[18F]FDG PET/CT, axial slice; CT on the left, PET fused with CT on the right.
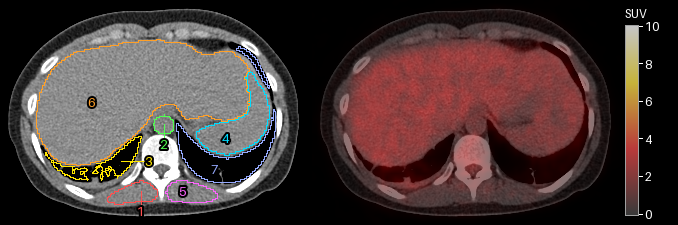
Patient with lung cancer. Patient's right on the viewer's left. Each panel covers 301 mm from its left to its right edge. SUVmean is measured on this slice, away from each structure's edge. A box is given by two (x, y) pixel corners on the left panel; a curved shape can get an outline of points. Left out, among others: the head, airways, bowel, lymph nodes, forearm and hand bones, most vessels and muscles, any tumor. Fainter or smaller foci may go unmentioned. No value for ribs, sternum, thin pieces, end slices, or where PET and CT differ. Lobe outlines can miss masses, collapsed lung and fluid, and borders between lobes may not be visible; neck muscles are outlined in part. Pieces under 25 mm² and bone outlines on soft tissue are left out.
Lower chest and upper abdomen.
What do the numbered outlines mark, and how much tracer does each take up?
1: right deep back muscles, SUVmean 0.7
2: aorta, SUVmean 1.4
3: right lower lobe
4: spleen, SUVmean 1.8
5: left deep back muscles, SUVmean 0.7
6: liver, SUVmean 2.3
7: left lower lobe, SUVmean 0.6
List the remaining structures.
Left upper lobe: (230, 43)-(238, 48)
Stomach: (188, 116)-(213, 131)
Vertebrae (parts of two levels): (142, 136)-(178, 176) and (145, 174)-(178, 196)
Right ribs: (41, 59)-(56, 73) and (28, 96)-(35, 115) and (33, 134)-(44, 164) and (122, 163)-(141, 184) and (67, 185)-(92, 198)
Left ribs: (242, 43)-(258, 55) and (267, 74)-(277, 90) and (276, 111)-(281, 136) and (227, 171)-(258, 192)